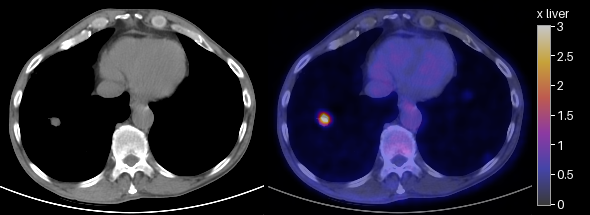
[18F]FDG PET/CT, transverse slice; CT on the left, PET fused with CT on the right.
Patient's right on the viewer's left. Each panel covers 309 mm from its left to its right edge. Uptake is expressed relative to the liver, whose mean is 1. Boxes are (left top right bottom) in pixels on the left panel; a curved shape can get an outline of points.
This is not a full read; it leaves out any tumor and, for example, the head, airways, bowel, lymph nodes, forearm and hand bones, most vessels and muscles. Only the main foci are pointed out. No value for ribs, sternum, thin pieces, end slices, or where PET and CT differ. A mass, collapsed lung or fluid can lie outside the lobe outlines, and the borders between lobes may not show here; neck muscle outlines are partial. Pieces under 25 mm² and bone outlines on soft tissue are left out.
Thoracic level.
| Structure | Location | Uptake |
|---|---|---|
| left lower lobe | (149 57 243 175) | mean uptake 0.2 times the liver's |
| right lower lobe | (19 66 129 180) | mean uptake 0.2 times the liver's |
| left upper lobe | (180 35 216 72) | - |
| myocardium | outline 168,40 178,42 185,49 188,56 186,76 170,96 161,99 147,98 139,93 133,80 149,55 | - |
| right atrium | (102 61 118 77) | - |
| left ventricle | (146 46 182 88) | mean uptake 0.7 times the liver's |
| right ventricle | (109 37 167 79) | mean uptake 0.7 times the liver's |
| aorta | (132 105 153 129) | mean uptake 0.8 times the liver's |
| inferior vena cava | (96 80 122 97) | mean uptake 0.7 times the liver's |
| left deep back muscles | (136 176 185 192) | mean uptake 0.3 times the liver's |
| right deep back muscles | (82 176 128 199) | mean uptake 0.4 times the liver's |
| vertebrae (parts of two levels) | (111 126 153 180) and (129 186 135 193) | mean uptake 0.8 times the liver's |
| right ribs | (62 42 66 48) and (26 55 41 72) and (14 91 21 106) and (14 123 20 141) and (30 163 48 181) and (80 173 103 186) | - |
| left ribs | (197 37 211 50) and (228 60 242 77) and (243 91 249 107) and (239 123 246 140) and (211 158 229 174) and (155 165 175 177) | - |
There is a focus of increased uptake in the right lung field, in or next to the right lower lobe (peak over 3 x liver, where the scale ends), at (50 112 62 124).